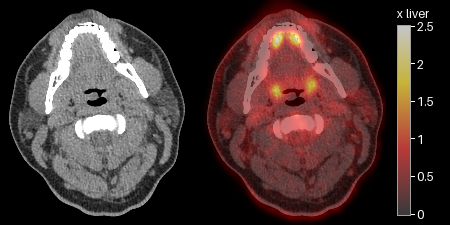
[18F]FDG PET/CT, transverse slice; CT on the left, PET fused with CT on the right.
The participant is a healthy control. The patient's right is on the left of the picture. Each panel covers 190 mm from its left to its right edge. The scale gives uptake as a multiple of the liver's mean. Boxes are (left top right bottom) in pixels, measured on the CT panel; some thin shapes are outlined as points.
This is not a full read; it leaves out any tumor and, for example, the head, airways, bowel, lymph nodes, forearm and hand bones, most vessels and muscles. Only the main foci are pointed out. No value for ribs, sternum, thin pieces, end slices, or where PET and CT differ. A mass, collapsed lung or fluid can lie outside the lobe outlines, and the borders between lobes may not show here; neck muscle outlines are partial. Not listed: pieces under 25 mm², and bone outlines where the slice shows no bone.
Level of the upper cervical spine.
Outlined structures:
Cervical vertebrae (parts of two levels): (84 115 114 132) and (119 117 124 132) and (75 121 81 136)
There is a focus of increased uptake at the level of the upper neck, over 4 cm in front of the spine (peak above the display maximum of 2.5 x liver), at (74 32 85 47). There is a focus of increased uptake at the level of the upper neck, over 4 cm in front of the spine, near the midline (up to 2.2 x liver), at (91 32 102 44). There is a focus of increased uptake at the level of the upper neck, right of the midline, in front of the spine (up to 1.9 x liver), at (73 85 82 96). There is a focus of increased uptake at the level of the upper neck, left of the midline, in front of the spine (up to 1.7 x liver), at (109 79 117 91).